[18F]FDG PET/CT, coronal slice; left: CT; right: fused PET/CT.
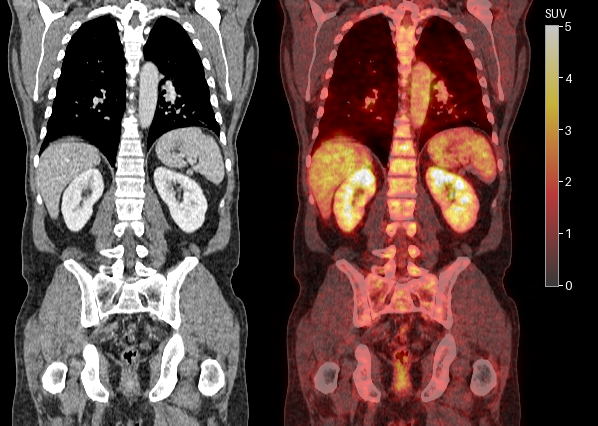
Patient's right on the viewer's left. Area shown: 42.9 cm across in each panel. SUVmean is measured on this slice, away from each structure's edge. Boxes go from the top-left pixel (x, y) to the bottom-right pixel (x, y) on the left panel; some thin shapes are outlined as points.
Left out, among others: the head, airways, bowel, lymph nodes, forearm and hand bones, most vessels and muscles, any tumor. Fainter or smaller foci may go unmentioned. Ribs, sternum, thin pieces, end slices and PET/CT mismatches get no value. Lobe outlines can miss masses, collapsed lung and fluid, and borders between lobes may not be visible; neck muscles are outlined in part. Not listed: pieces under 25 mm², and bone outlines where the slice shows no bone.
The plane lies in the back part of the trunk.
Left kidney, (153, 167) to (207, 232), SUVmean about 3.6. Right kidney (61, 167) to (102, 230): SUVmean about 3.9. Liver, (37, 141) to (99, 219), SUVmean about 2.9. Left lower lobe (147, 83) to (219, 147) and (161, 77) to (166, 83): SUVmean about 1.1. The right lower lobe is at (39, 75) to (125, 164), SUVmean about 1.0. Left upper lobe, (143, 17) to (207, 87), SUVmean about 0.8. Right upper lobe, (56, 17) to (124, 91), SUVmean about 0.6. Spleen, (155, 128) to (224, 183), SUVmean about 2.4. The aorta is at (138, 62) to (157, 128), SUVmean about 2.5. Portal and splenic vein at (189, 158) to (195, 162). Pulmonary artery at (170, 88) to (174, 93). Left deep back muscles at (145, 0) to (154, 5). Right deep back muscles at (114, 0) to (126, 5). Left gluteus maximus at (230, 347) to (234, 363). The right gluteus maximus is at (25, 317) to (38, 367) and (51, 420) to (58, 425), SUVmean about 0.7. The left gluteus medius is at (182, 266) to (235, 359), SUVmean about 0.8. Right gluteus medius, (38, 265) to (77, 361), SUVmean about 0.7. Left gluteus minimus at (190, 340) to (199, 350). Left psoas (145, 182) to (166, 254): SUVmean about 0.8. Right psoas (93, 186) to (114, 247): SUVmean about 0.7. The left hip bone is at (149, 334) to (183, 401), SUVmean about 1.2. Left ilium (161, 257) to (197, 327): SUVmean about 1.5. The right ilium is at (63, 259) to (97, 326), SUVmean about 1.5. The right hip bone is at (81, 343) to (107, 401), SUVmean about 1.4. The sacrum is at (92, 272) to (165, 318), SUVmean about 2.0. The left femur is at (198, 358) to (223, 395), SUVmean about 0.6. Right femur, (42, 362) to (66, 393), SUVmean about 0.5. Left scapula outline (195, 0) (216, 0) (219, 6) (218, 31) (227, 68) (230, 100) (226, 97) (226, 68) (219, 36) (214, 26) (197, 12): SUVmean about 1.3. Right scapula outline (38, 0) (41, 0) (52, 13) (62, 11) (62, 14) (47, 26) (44, 34) (42, 57) (37, 69) (37, 97) (34, 100) (36, 73) (45, 29): SUVmean about 1.1. Vertebrae (parts of 15 levels), (124, 2) to (146, 12) and (112, 6) to (130, 22) and (139, 9) to (157, 22) and (122, 21) to (142, 42) and (125, 43) to (140, 55) and (127, 56) to (140, 70) and (129, 69) to (137, 76) and (125, 116) to (135, 121) and (122, 122) to (137, 136) and (119, 139) to (141, 155) and (117, 158) to (144, 174) and (115, 178) to (144, 196) and (115, 199) to (142, 219) and (131, 221) to (142, 235) and (114, 223) to (127, 235) and (100, 246) to (122, 256) and (136, 246) to (146, 256) and (100, 259) to (122, 273) and (135, 263) to (155, 275), SUVmean about 2.7. The right ribs are at (88, 6) to (111, 16) and (70, 23) to (79, 29) and (117, 23) to (122, 29) and (62, 36) to (69, 42) and (57, 51) to (64, 59) and (53, 69) to (59, 78) and (49, 88) to (55, 98) and (45, 107) to (50, 117) and (40, 128) to (45, 138) and (34, 156) to (37, 166) and (37, 195) to (40, 204). The left ribs are at (158, 9) to (177, 16) and (183, 23) to (193, 33) and (143, 26) to (149, 33) and (192, 39) to (201, 50) and (203, 58) to (208, 68) and (208, 79) to (213, 87) and (211, 96) to (217, 106) and (215, 113) to (221, 123) and (220, 133) to (224, 144) and (225, 160) to (229, 170) and (220, 201) to (224, 205).
Increased uptake in or close to the left kidney lies at (159, 169) to (180, 187), (183, 180) to (191, 189) and (189, 195) to (196, 202); highest among them: peak over SUV 5, where the scale ends. On PET there is increased uptake at (72, 186) to (79, 200), (73, 203) to (78, 217) and (80, 169) to (101, 185), in or next to the right kidney (brightest of these: peak over SUV 5, where the scale ends).